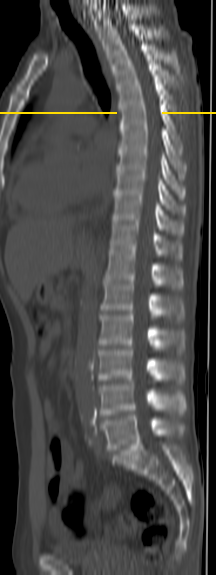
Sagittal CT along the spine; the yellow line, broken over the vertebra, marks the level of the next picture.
The line crosses the T6 vertebral body.
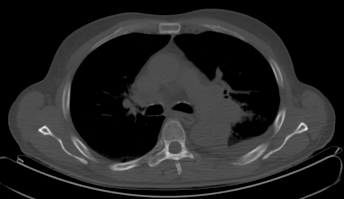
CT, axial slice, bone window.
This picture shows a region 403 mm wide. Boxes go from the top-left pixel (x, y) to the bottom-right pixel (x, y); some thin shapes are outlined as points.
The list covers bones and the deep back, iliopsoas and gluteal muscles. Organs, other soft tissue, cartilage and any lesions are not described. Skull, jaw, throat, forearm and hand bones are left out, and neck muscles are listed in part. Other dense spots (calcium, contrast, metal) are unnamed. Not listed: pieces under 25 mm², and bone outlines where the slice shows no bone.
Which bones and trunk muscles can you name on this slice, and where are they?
The part of T5 is at (176, 163) to (180, 173). The T6 vertebra is at outline (171, 120) (177, 121) (183, 129) (185, 149) (196, 155) (193, 158) (165, 158) (155, 165) (149, 165) (151, 158) (165, 147) (162, 130). The left 3rd rib is at (220, 28) to (244, 39). Left 4th rib at (269, 59) to (282, 86). The left 5th rib is at (274, 110) to (284, 132). Left 6th rib at outline (261, 145) (264, 145) (265, 148) (255, 159) (245, 164) (233, 163). Right 3rd rib: (92, 29) to (121, 48). Right 4th rib at (62, 83) to (69, 118). Right 5th rib at (72, 137) to (94, 160). Right 6th rib: outline (160, 139) (162, 142) (161, 148) (155, 151) (147, 161) (126, 169) (112, 169) (114, 164) (127, 163) (145, 156). The sternum is at (158, 22) to (180, 33). The left scapula is at outline (301, 122) (307, 127) (304, 131) (293, 134) (279, 149) (263, 158) (266, 153) (279, 147) (285, 138). The right scapula is at outline (44, 125) (60, 139) (67, 151) (73, 155) (84, 158) (86, 163) (67, 153) (53, 136) (41, 133) (39, 128). Left deep back muscles at (182, 160) to (209, 176). Right deep back muscles at (144, 161) to (174, 178).